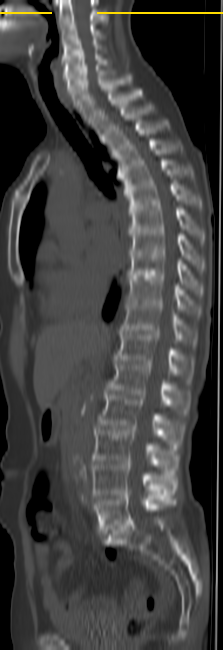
The yellow line on this side view shows where the following axial slice lies.
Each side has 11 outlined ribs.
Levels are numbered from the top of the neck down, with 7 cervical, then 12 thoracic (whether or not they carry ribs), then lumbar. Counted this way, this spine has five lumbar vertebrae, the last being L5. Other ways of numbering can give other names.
The line runs through the body of C2.
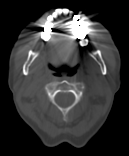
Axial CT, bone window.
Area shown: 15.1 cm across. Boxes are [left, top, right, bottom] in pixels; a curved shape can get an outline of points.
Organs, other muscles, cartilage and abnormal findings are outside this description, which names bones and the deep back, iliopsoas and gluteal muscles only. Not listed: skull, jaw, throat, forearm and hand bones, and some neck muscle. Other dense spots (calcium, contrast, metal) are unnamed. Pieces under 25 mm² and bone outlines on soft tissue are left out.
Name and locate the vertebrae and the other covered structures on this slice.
Structures:
- C2 vertebra: outline 62,81 83,85 79,100 66,113 66,120 45,89 51,82